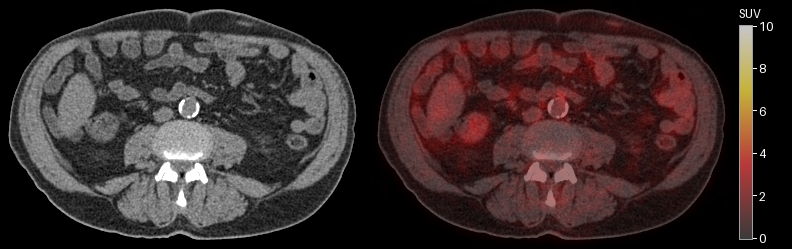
FDG PET/CT, axial view; CT on the left, PET fused with CT on the right.
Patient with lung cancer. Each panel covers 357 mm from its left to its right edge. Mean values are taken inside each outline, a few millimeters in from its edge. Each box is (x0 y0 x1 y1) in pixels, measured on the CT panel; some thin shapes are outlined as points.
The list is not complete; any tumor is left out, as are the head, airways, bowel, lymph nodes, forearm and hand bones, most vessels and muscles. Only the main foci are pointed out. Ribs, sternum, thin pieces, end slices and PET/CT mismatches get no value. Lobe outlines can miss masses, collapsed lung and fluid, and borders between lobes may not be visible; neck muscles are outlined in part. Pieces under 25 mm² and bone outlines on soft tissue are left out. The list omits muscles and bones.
Abdominal level.
The liver is at (57 73 96 132), mean SUV 1.9. Aorta, (178 97 199 117), mean SUV 1.9. IVC at (154 106 173 122).